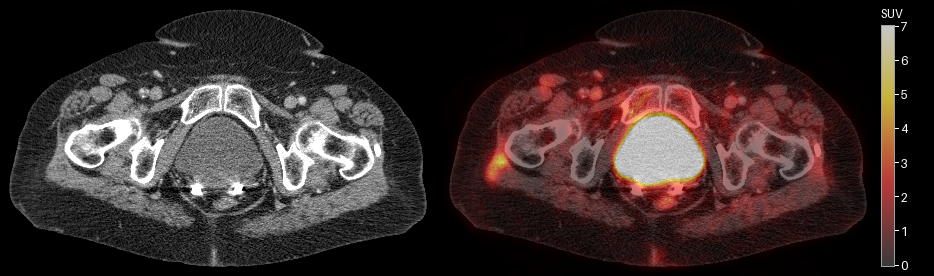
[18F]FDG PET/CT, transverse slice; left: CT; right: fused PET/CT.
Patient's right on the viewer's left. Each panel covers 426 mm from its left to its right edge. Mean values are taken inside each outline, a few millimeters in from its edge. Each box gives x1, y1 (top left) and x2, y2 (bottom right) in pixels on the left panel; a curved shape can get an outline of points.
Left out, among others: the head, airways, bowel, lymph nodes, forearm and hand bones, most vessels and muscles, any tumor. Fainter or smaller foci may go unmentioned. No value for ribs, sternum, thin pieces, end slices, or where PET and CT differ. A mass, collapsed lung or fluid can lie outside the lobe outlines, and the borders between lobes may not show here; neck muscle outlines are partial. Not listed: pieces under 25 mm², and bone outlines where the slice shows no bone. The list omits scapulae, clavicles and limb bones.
The slice passes through the pelvis.
[{"structure": "left iliac or femoral artery", "location": "x1=298 y1=96 x2=305 y2=104"}, {"structure": "right iliac or femoral artery", "location": "x1=138 y1=88 x2=147 y2=96"}, {"structure": "left iliac or femoral vein", "location": "x1=285 y1=96 x2=296 y2=107"}, {"structure": "right iliac or femoral vein", "location": "x1=149 y1=87 x2=161 y2=98"}, {"structure": "left gluteus maximus", "location": "outline 375,174 384,181 384,190 370,203 288,232 262,236 246,236 242,232 242,225 255,217 306,197 350,187", "uptake": "SUVmean about 0.9"}, {"structure": "right gluteus maximus", "location": "outline 58,165 173,205 187,216 187,223 175,226 152,220 58,183 52,175", "uptake": "SUVmean about 0.7"}, {"structure": "left iliopsoas", "location": "x1=312 y1=99 x2=341 y2=126", "uptake": "SUVmean about 1.4"}, {"structure": "right iliopsoas", "location": "x1=108 y1=93 x2=133 y2=113", "uptake": "SUVmean about 1.6"}, {"structure": "left hip bone", "location": "x1=277 y1=144 x2=313 y2=190 and x1=225 y1=85 x2=259 y2=127", "uptake": "SUVmean about 1.3"}, {"structure": "right hip bone", "location": "x1=182 y1=85 x2=221 y2=124 and x1=129 y1=139 x2=162 y2=183", "uptake": "SUVmean about 1.4"}]
A focus of increased uptake lies in the pelvis, right of the midline, next to the right gluteus maximus, at x1=56 y1=157 x2=64 y2=164; peak SUV 5.6 in this picture.
Further areas of uptake in the abdomen or pelvis: x1=174 y1=113 x2=264 y2=185; peak over SUV 7, where the scale ends.